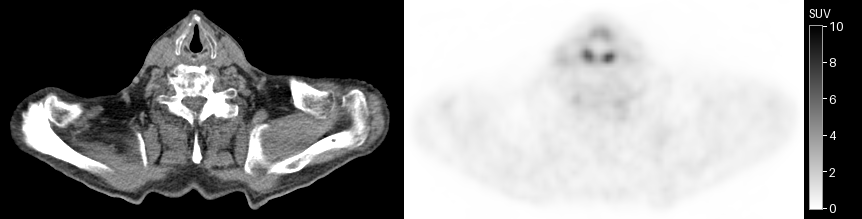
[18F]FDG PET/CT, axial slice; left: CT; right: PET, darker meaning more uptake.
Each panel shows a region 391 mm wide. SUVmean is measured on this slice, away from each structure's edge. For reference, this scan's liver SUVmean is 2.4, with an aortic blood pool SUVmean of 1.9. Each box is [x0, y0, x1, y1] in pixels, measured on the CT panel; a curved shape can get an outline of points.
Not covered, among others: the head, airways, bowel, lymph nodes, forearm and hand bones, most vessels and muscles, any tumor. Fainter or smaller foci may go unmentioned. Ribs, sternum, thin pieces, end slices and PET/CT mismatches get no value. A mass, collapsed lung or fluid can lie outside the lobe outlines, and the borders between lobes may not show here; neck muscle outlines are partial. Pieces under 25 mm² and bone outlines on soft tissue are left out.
The slice passes through the lower neck.
[{"structure": "left deep back muscles (part)", "location": "[205, 120, 230, 156]", "uptake": "SUVmean 0.8"}, {"structure": "right deep back muscles (part)", "location": "[160, 117, 187, 156]", "uptake": "SUVmean 0.8"}, {"structure": "left clavicle", "location": "[290, 79, 332, 116]", "uptake": "SUVmean 0.8"}, {"structure": "right clavicle", "location": "[45, 95, 81, 124]", "uptake": "SUVmean 0.6"}, {"structure": "left scapula", "location": "outline 353,91 363,95 368,111 367,127 356,142 327,150 293,171 267,173 263,162 257,159 252,160 247,170 252,138 265,145 261,154 265,160 275,163 347,129 350,120 344,99", "uptake": "SUVmean 0.8"}, {"structure": "right scapula", "location": "outline 37,103 44,103 49,127 63,143 111,170 86,168 29,145 23,130 24,115 31,104", "uptake": "SUVmean 0.7"}, {"structure": "vertebrae (parts of three levels)", "location": "[170, 65, 210, 85] and outline 208,77 213,79 210,90 214,94 230,88 236,91 232,98 222,100 221,115 211,113 200,121 199,114 207,104 207,97 183,96 179,101 192,111 191,124 171,111 166,102 157,99 159,96 176,96 173,83 195,85 and [222, 103, 236, 116] and [193, 139, 201, 162]", "uptake": "SUVmean 1.5"}]
Focal uptake in the lower neck, near the midline, next to the spine, at [195, 51, 212, 63]: peak SUV 7.0 in this picture. There is a focus of increased uptake in the lower neck, near the midline, next to the spine (peak SUV 6.2 in this picture), at [176, 48, 193, 63]. There is a focus of increased uptake in the lower neck, near the midline, in front of the spine (peak SUV 3.7 in this picture), at [195, 30, 204, 38].